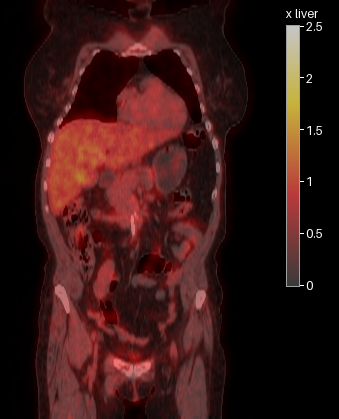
FDG PET/CT, coronal slice; fused image.
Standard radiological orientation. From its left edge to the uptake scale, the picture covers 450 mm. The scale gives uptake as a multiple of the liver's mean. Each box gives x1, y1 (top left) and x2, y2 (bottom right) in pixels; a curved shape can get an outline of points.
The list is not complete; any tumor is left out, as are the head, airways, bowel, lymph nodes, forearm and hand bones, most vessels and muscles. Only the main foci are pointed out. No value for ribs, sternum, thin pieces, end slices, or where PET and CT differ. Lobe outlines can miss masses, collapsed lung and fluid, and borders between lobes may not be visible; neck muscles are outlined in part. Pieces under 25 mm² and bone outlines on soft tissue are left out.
The plane lies in the front part of the trunk.
Anatomy and uptake:
- Gallbladder: x1=83 y1=169 x2=97 y2=187; about 0.9 x liver
- Liver: x1=48 y1=119 x2=174 y2=215; mean uptake on this slice 1.0 times the whole liver's mean
- Middle lobe of the right lung: x1=67 y1=84 x2=122 y2=118; about 0.2 x liver
- Upper lobe of the left lung: outline 164,50 176,53 180,65 189,75 193,90 196,91 200,113 199,121 194,121 192,118 184,97 172,87 171,83 167,83 163,77 158,77 154,71 151,71 145,62 145,56 157,56 158,53 163,53; about 0.2 x liver
- Upper lobe of the right lung: x1=81 y1=53 x2=137 y2=83; about 0.2 x liver
- Pancreas: x1=105 y1=166 x2=153 y2=208; about 0.7 x liver
- Stomach with its contents: x1=152 y1=144 x2=186 y2=193; about 0.3 x liver
- Heart muscle: x1=154 y1=94 x2=187 y2=127
- Right atrium: x1=115 y1=88 x2=132 y2=121; about 0.6 x liver
- Left ventricle: x1=162 y1=100 x2=182 y2=124; about 0.6 x liver
- Right ventricle: x1=129 y1=78 x2=168 y2=127; about 0.7 x liver
- Aorta: x1=131 y1=222 x2=135 y2=234
- Left external iliac or femoral artery: x1=171 y1=341 x2=177 y2=359
- Right external iliac or femoral artery: x1=91 y1=331 x2=95 y2=340
- Right external iliac or femoral vein: x1=93 y1=344 x2=97 y2=362
- Portal or splenic vein: x1=136 y1=175 x2=140 y2=177 and x1=131 y1=175 x2=134 y2=177
- Right gluteus minimus: x1=59 y1=303 x2=61 y2=312
- Left iliopsoas muscle: x1=184 y1=313 x2=196 y2=349
- Right iliopsoas muscle: x1=69 y1=303 x2=90 y2=368; about 0.6 x liver
- Left pubic bone near the pubic tubercle: x1=134 y1=363 x2=149 y2=377
- Left iliac bone: x1=196 y1=291 x2=204 y2=309
- Right iliac bone: x1=55 y1=285 x2=68 y2=312
- Right pubis: x1=114 y1=360 x2=132 y2=377
- Sternum: x1=124 y1=44 x2=150 y2=55
- Right ribs: x1=93 y1=50 x2=97 y2=55 and x1=80 y1=69 x2=83 y2=74 and x1=73 y1=88 x2=77 y2=96 and x1=66 y1=103 x2=69 y2=112 and x1=57 y1=119 x2=61 y2=124 and x1=48 y1=131 x2=53 y2=143 and x1=46 y1=159 x2=49 y2=165 and x1=44 y1=181 x2=46 y2=190
- Left ribs: x1=175 y1=50 x2=179 y2=55 and x1=187 y1=69 x2=190 y2=74 and x1=194 y1=84 x2=199 y2=93 and x1=200 y1=103 x2=204 y2=112 and x1=205 y1=122 x2=210 y2=130 and x1=212 y1=141 x2=217 y2=149 and x1=216 y1=163 x2=219 y2=171 and x1=212 y1=188 x2=216 y2=199